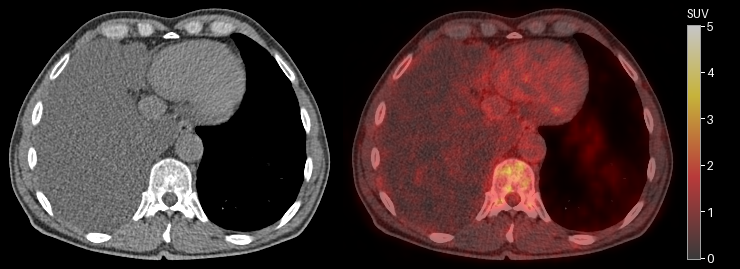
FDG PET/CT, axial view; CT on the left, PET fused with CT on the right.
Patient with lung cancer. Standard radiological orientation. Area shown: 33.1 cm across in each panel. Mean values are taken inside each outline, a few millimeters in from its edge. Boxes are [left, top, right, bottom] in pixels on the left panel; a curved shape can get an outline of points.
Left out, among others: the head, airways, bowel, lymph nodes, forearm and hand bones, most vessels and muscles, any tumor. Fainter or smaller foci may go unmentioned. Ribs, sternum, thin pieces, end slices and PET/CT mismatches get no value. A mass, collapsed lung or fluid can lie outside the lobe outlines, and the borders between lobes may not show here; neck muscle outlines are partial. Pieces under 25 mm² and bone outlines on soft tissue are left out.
The slice passes through the chest.
Left lower lobe [196, 78, 306, 231]: SUVmean 0.3. Left upper lobe [233, 34, 287, 85]: SUVmean 0.3. The myocardium is at [203, 55, 244, 106], SUVmean 1.2. Left ventricle at [227, 67, 235, 77]. Right ventricle, [154, 43, 229, 96], SUVmean 1.2. Aorta [174, 132, 202, 160]: SUVmean 1.3. Inferior vena cava, [137, 95, 166, 119], SUVmean 1.4. Left deep back muscles [173, 217, 221, 248]: SUVmean 0.8. The right deep back muscles are at [119, 215, 164, 245], SUVmean 0.7. Sternum: [165, 32, 177, 37]. Vertebrae (parts of two levels) [147, 158, 193, 217] and [163, 226, 169, 240]: SUVmean 2.2. Right ribs at [51, 54, 69, 77] and [33, 101, 41, 123] and [28, 147, 35, 168] and [37, 192, 52, 214] and [133, 193, 147, 220] and [85, 233, 109, 242]. Left ribs: [274, 55, 293, 80] and [300, 107, 309, 131] and [305, 157, 312, 179] and [190, 193, 207, 221] and [279, 201, 299, 227] and [226, 235, 252, 243].